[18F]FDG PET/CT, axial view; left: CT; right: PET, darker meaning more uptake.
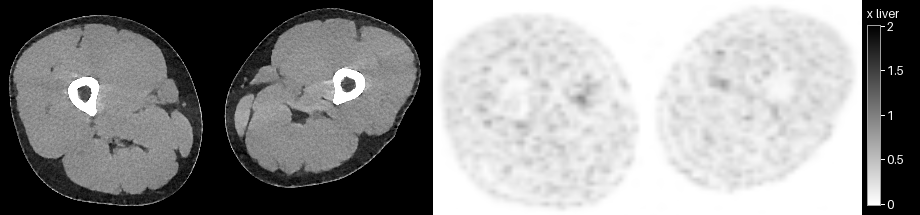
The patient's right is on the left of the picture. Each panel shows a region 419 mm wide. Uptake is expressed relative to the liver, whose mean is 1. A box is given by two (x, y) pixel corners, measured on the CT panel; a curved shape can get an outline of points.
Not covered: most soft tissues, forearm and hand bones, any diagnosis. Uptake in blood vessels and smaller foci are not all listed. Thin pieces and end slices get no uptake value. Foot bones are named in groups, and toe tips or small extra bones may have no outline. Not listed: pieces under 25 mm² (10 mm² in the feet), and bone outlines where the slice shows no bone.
Thighs.
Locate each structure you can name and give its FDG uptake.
| Structure | Location | Uptake |
|---|---|---|
| left femur | (333, 66)-(366, 104) | mean uptake 0.1 times the liver's |
| right femur | (67, 75)-(100, 114) | mean uptake 0.1 times the liver's |